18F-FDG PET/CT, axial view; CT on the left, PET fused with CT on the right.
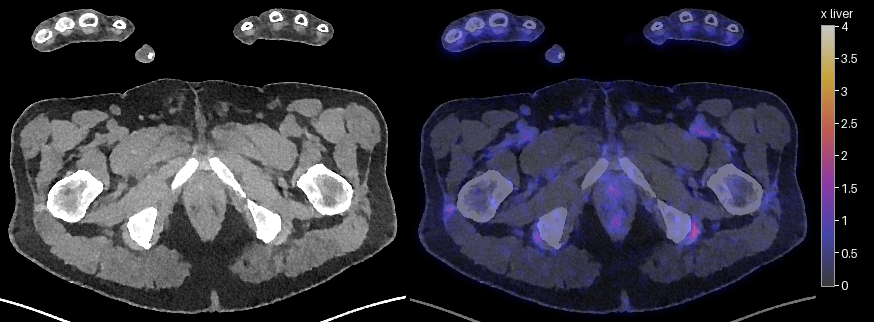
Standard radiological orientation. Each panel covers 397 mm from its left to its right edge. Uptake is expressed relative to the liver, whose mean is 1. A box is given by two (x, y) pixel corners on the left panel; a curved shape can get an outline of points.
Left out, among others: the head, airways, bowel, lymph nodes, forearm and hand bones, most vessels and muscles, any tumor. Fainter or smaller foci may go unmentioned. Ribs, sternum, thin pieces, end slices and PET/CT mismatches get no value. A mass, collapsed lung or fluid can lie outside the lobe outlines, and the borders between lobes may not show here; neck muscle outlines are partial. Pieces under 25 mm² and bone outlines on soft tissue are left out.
The slice passes through the pelvis.
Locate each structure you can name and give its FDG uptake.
| Structure | Location | Uptake |
|---|---|---|
| left gluteus maximus | (235, 213)-(365, 281) | mean uptake 0.2 times the liver's |
| right gluteus maximus | (38, 219)-(185, 286) | mean uptake 0.2 times the liver's |
| left iliopsoas | (303, 144)-(319, 166) | mean uptake 0.2 times the liver's |
| right iliopsoas | (80, 150)-(103, 172) | mean uptake 0.2 times the liver's |
| left ischium and pubic bone | outline (210, 157) (218, 158) (229, 169) (253, 203) (280, 216) (280, 231) (271, 242) (259, 239) (252, 213) (244, 201) (219, 179) (210, 166) | mean uptake 0.5 times the liver's |
| right ischium | (127, 207)-(157, 249) | mean uptake 0.4 times the liver's |
| right pubic bone | outline (192, 158) (197, 160) (194, 171) (188, 179) (169, 192) (173, 178) | mean uptake 0.3 times the liver's |
| left femur | (298, 163)-(352, 214) | mean uptake 0.3 times the liver's |
| right femur | (47, 169)-(103, 222) | mean uptake 0.3 times the liver's |